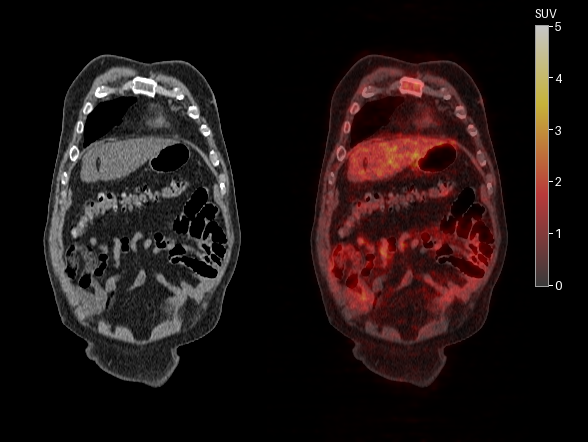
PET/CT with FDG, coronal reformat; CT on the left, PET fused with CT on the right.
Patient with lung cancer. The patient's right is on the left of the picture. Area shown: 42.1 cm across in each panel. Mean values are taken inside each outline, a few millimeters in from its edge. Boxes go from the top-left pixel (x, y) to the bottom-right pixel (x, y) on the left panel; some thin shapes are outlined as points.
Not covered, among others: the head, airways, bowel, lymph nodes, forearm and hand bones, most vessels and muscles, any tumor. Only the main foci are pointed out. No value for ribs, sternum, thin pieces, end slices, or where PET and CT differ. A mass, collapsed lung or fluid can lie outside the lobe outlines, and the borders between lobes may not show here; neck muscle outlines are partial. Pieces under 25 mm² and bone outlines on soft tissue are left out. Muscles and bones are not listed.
The plane lies in the front part of the trunk.
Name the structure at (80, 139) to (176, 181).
Liver, mean SUV 1.9.
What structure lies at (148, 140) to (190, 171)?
Stomach with its contents, mean SUV 0.6.
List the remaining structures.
Right ventricle: (157, 118) to (163, 123)
Middle lobe of the right lung: (84, 99) to (133, 145); mean SUV 0.3